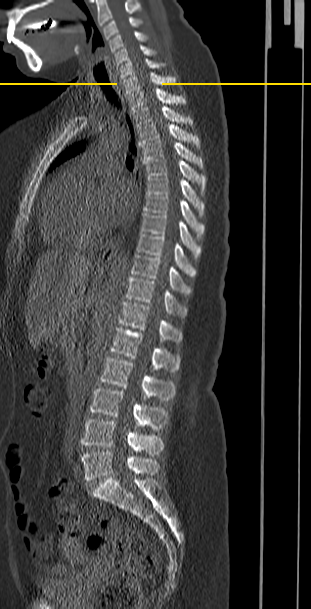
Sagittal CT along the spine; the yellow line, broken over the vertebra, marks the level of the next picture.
The line crosses the C7 vertebral body.
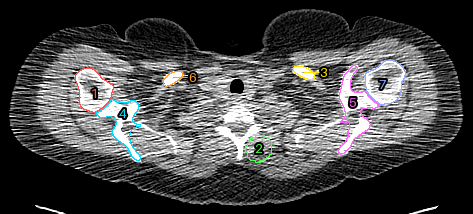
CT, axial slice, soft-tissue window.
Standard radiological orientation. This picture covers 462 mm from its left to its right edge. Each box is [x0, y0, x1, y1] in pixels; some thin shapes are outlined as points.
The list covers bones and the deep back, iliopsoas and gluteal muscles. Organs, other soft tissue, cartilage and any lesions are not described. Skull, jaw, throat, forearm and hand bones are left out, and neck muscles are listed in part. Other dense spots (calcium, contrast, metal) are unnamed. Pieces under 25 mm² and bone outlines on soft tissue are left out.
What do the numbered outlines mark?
1: right humerus
2: left deep back muscles (part)
3: left clavicle
4: right scapula
5: left scapula
6: right clavicle
7: left humerus
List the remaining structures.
C7 vertebra: outline 255,124 261,124 255,126 260,128 244,141 241,146 241,159 236,157 238,156 238,147 235,141 216,131 216,127 224,127 229,129 235,137 243,137 and [222, 106, 254, 123]
Right deep back muscles (part): [204, 137, 232, 160]